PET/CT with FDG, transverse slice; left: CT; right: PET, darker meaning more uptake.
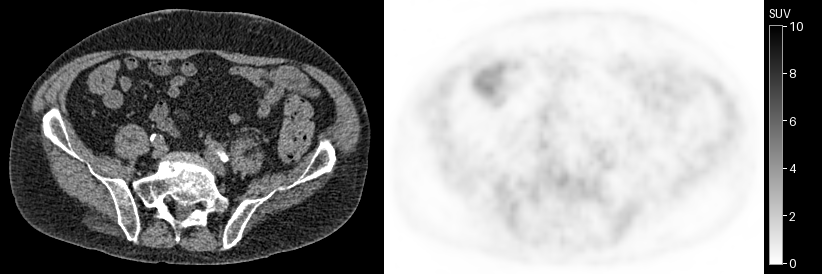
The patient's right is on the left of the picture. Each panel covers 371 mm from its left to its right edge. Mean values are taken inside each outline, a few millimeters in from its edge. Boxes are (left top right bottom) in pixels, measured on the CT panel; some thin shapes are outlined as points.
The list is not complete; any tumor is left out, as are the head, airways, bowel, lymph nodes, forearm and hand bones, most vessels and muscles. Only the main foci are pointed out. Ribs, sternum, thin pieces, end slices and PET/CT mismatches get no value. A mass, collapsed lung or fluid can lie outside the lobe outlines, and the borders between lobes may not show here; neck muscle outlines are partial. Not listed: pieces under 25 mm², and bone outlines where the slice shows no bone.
Pelvis.
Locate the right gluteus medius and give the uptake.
Outline 45,142 72,159 110,196 115,209 113,214 103,214 86,205 57,183 45,155; SUVmean about 1.0.
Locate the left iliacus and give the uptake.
Outline 307,155 310,155 309,163 298,177 250,197 243,195 247,187 263,176 290,169; SUVmean about 0.7.
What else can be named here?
Right psoas: (116 126 147 158); SUVmean about 0.8
Left iliac vein: (205 152 226 175)
Right gluteus maximus: (82 213 116 234); SUVmean about 0.5
Right iliac artery: (150 133 162 145)
Left psoas: (230 139 261 172); SUVmean about 0.8
Right deep back muscles: (142 219 172 246); SUVmean about 1.0
Left iliac artery: (208 141 229 161)
Left gluteus medius: outline 319,176 326,176 326,183 312,197 271,215 256,228 248,228 254,213 263,204; SUVmean about 0.7
Sacrum: (133 159 228 240); SUVmean about 1.9
Right ilium: outline 53,107 58,107 73,148 100,175 119,178 126,183 138,213 136,242 128,240 120,226 116,204 108,187 84,161 60,148 43,131 43,116; SUVmean about 1.6
Right iliac vein: (151 142 166 158)
Right iliacus: outline 74,138 94,155 124,162 129,171 124,175 100,171 76,148; SUVmean about 0.8
Left ilium: outline 324,139 329,139 335,152 330,171 290,188 277,189 255,207 241,237 230,248 223,249 223,232 233,208 243,199 262,198 277,187 293,183 307,169; SUVmean about 1.4
Left deep back muscles: (185 229 218 251); SUVmean about 0.8